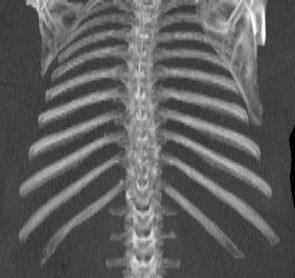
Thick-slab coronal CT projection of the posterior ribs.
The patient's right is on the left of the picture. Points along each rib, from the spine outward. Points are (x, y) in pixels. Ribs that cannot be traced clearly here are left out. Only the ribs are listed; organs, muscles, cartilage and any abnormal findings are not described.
Right 3rd rib: (119, 5) (99, 8)
Right 4th rib: (118, 18) (98, 20) (75, 36)
Right 5th rib: (116, 33) (95, 37) (72, 49)
Right 6th rib: (113, 50) (92, 54) (69, 65)
Right 7th rib: (111, 73) (90, 77) (69, 86)
Right 8th rib: (111, 93) (90, 98) (70, 107)
Right 9th rib: (112, 115) (92, 124) (71, 134)
Right 10th rib: (113, 137) (93, 146) (72, 160)
Right 11th rib: (114, 160) (93, 174) (72, 190)
Right 12th rib: (114, 191) (93, 208) (72, 222)
Left 3rd rib: (178, 2) (198, 5)
Left 4th rib: (177, 17) (197, 21)
Left 5th rib: (174, 36) (195, 36)
Left 6th rib: (171, 53) (192, 54) (212, 59)
Left 7th rib: (169, 72) (190, 73) (211, 79)
Left 8th rib: (169, 93) (190, 97) (211, 104)
Left 9th rib: (170, 114) (192, 122) (213, 131)
Left 10th rib: (171, 135) (193, 146) (214, 159)
Left 11th rib: (172, 159) (193, 174) (214, 188)
Left 12th rib: (172, 192) (193, 210) (214, 229)